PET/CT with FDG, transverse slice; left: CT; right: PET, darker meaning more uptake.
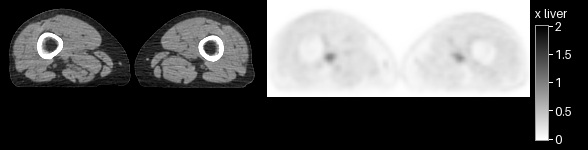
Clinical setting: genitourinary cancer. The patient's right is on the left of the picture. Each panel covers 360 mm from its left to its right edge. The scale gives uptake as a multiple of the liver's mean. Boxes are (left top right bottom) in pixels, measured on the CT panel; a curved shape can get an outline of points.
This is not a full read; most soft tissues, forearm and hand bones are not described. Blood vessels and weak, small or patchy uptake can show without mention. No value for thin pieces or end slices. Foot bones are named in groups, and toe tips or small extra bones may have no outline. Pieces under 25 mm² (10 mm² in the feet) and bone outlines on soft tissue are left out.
The slice passes through the thighs.
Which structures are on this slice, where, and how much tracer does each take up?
| Structure | Location | Uptake |
|---|---|---|
| left femur | (198 35 223 61) | mean uptake 0.2 times the liver's |
| right femur | (37 32 62 59) | mean uptake 0.1 times the liver's |